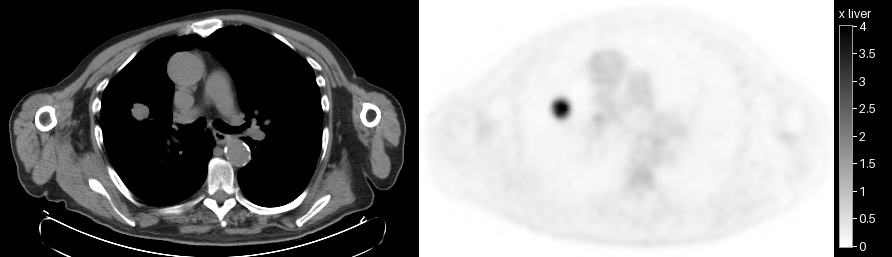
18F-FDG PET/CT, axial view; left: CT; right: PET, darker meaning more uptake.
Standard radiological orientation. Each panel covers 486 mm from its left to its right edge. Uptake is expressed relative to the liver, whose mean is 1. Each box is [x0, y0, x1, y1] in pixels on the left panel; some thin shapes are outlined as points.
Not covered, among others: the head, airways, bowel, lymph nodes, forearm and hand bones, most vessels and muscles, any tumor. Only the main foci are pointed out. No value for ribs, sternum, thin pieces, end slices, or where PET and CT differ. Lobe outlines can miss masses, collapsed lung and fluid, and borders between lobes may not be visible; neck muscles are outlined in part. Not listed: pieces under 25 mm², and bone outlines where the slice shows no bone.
The slice passes through the chest.
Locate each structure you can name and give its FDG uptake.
On this slice:
- Left lower lobe: [238, 137, 316, 206]; mean uptake 0.2 times the liver's
- Right lower lobe: [106, 130, 214, 204]; mean uptake 0.2 times the liver's
- Left upper lobe: [198, 27, 321, 159]; mean uptake 0.1 times the liver's
- Right upper lobe: [101, 36, 198, 146]; mean uptake 0.1 times the liver's
- Aorta: [169, 52, 203, 85] and [225, 138, 250, 164]; mean uptake 0.7 times the liver's
- Pulmonary artery: [205, 72, 241, 125] and [249, 127, 263, 139] and [180, 112, 194, 122]; mean uptake 0.6 times the liver's
- Left deep back muscles: [226, 209, 256, 226]; mean uptake 0.4 times the liver's
- Right deep back muscles: [181, 208, 216, 226]; mean uptake 0.3 times the liver's
- Left humerus: [360, 103, 379, 126]; mean uptake 0.1 times the liver's
- Right humerus: [35, 106, 56, 130]; mean uptake 0.3 times the liver's
- Left scapula: outline 327,194 329,198 326,203 298,225 296,221 321,197
- Right scapula: outline 90,179 95,179 102,185 115,207 127,219 132,221 133,224 130,224 115,210 104,194 91,187
- Sternum: [191, 18, 221, 35]
- Vertebrae (parts of two levels): [208, 160, 233, 194] and [225, 199, 233, 205] and outline 206,200 214,202 218,208 232,202 234,202 234,204 220,219 211,208 204,204; mean uptake 0.8 times the liver's
- Right ribs: [118, 53, 134, 71] and [97, 80, 107, 91] and [93, 99, 100, 112] and [95, 127, 102, 148] and [109, 169, 135, 203] and [187, 194, 204, 206] and [173, 207, 178, 211]
- Left ribs: [274, 34, 292, 47] and [307, 58, 320, 69] and [317, 77, 324, 86] and [322, 96, 328, 111] and [322, 129, 327, 158] and outline 236,190 250,203 264,208 288,205 303,193 305,195 290,209 276,213 257,213 252,212 235,198
There is a focus of increased uptake in the right lung field, in or next to the right upper lobe (peak over 4 x liver, where the scale ends), at [133, 98, 151, 118].